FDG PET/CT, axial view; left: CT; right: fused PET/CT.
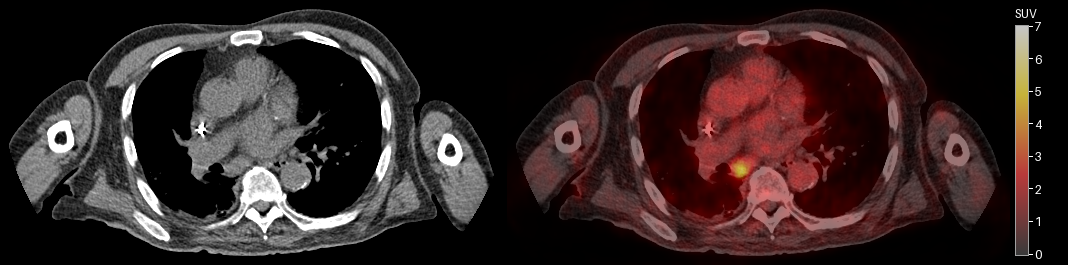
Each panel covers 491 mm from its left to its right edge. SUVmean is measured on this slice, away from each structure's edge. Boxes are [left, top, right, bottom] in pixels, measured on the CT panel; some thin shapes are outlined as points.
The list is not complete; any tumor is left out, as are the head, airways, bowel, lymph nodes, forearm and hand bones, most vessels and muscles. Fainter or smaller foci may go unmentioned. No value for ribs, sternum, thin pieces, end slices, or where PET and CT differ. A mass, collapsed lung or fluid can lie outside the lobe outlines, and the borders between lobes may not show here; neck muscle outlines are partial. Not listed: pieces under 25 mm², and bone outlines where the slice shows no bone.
Chest.
Lower lobe of the left lung, [288, 123, 380, 216], mean SUV 0.7. Lower lobe of the right lung [177, 172, 234, 217]: mean SUV 1.1. Upper lobe of the left lung, [258, 41, 380, 148], mean SUV 0.7. The upper lobe of the right lung is at [132, 50, 203, 210] and [215, 198, 230, 214], mean SUV 0.6. Heart muscle: [288, 94, 293, 102]. The left atrium is at [241, 117, 271, 151], mean SUV 1.6. The aorta is at [200, 83, 239, 117] and [280, 161, 311, 191], mean SUV 2.0. Pulmonary trunk, [235, 58, 268, 99], mean SUV 2.0. The pulmonary artery is at [195, 134, 228, 168], mean SUV 1.7. Left paraspinal muscles [269, 221, 299, 240]: mean SUV 1.0. The right paraspinal muscles are at [229, 221, 259, 239], mean SUV 1.1. Left humerus, [438, 133, 461, 165], mean SUV 0.7. Right humerus, [47, 120, 73, 152], mean SUV 0.7. Right scapula [135, 212, 168, 240]: mean SUV 0.8. Sternum at [230, 30, 263, 45]. The vertebrae (parts of two levels) are at [245, 167, 280, 203] and [268, 207, 279, 216] and [248, 209, 257, 214] and [246, 212, 280, 231], mean SUV 1.5. Right ribs: [151, 47, 180, 68] and [123, 86, 134, 119] and [124, 138, 136, 166] and [138, 181, 162, 214] and [209, 199, 247, 227]. Left ribs at [301, 32, 339, 46] and [361, 58, 380, 85] and [381, 101, 390, 129] and [375, 147, 390, 182] and outline 282,195 293,212 307,218 356,213 344,223 304,229 279,207.
There is a focus of increased uptake in the chest, right of the midline, next to the lower lobe of the right lung (SUV up to 5.3 here), at [225, 160, 242, 178].